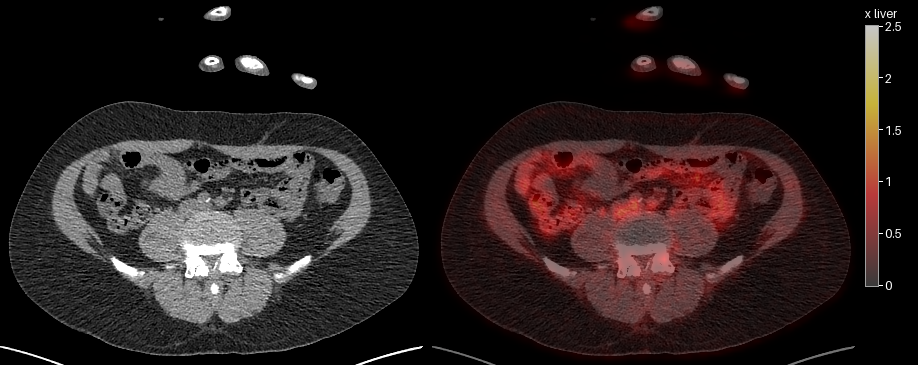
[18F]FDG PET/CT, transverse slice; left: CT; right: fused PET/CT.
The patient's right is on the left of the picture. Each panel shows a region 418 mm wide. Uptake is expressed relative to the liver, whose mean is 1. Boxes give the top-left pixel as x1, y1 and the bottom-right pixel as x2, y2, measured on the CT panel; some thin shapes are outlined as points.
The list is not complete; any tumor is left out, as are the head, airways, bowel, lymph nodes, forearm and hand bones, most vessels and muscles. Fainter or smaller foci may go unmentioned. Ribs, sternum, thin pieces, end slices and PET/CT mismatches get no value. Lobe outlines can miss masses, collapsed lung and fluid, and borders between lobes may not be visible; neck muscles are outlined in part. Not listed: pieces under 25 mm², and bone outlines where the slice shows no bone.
Lower abdomen, at the iliac crests.
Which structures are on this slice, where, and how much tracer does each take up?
Left common iliac artery: x1=215 y1=196 x2=225 y2=207. Right common iliac artery at x1=197 y1=191 x2=210 y2=204. The left common iliac vein is at x1=200 y1=205 x2=210 y2=210. Right common iliac vein at x1=186 y1=203 x2=194 y2=210. The left paraspinal muscles are at x1=222 y1=269 x2=273 y2=319, about 0.3 x liver. Right paraspinal muscles x1=155 y1=274 x2=210 y2=319: about 0.3 x liver. The left psoas muscle is at x1=237 y1=209 x2=282 y2=255, about 0.3 x liver. The right psoas muscle is at x1=140 y1=211 x2=182 y2=259, about 0.3 x liver. Left iliac bone at x1=289 y1=256 x2=308 y2=271. Right iliac bone at x1=112 y1=259 x2=137 y2=276. The vertebrae (parts of two levels) are at x1=185 y1=245 x2=241 y2=276 and x1=220 y1=263 x2=231 y2=271 and x1=195 y1=265 x2=207 y2=275 and x1=211 y1=285 x2=216 y2=293.